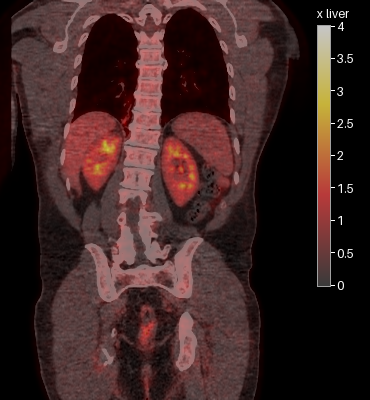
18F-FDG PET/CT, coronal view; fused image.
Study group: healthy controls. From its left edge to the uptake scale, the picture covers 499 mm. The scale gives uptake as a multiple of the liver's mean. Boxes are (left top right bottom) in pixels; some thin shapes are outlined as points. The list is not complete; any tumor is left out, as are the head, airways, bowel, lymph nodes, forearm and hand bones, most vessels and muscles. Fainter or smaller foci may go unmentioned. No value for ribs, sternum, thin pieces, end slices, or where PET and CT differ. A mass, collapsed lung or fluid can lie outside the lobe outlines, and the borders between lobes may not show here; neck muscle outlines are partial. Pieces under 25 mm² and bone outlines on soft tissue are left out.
The plane lies in the back part of the trunk.
Left kidney, (161 138 198 207), about 1.4 x liver. Right kidney (81 133 120 191): about 1.6 x liver. The liver is at (65 114 114 194), here 1.0 times the whole liver's mean. The lower lobe of the left lung is at (161 26 229 126), about 0.3 x liver. Lower lobe of the right lung (73 31 137 122) and (124 129 127 134): about 0.3 x liver. The upper lobe of the left lung is at (168 10 221 58), about 0.2 x liver. Upper lobe of the right lung (82 16 130 66): about 0.3 x liver. The spleen is at (171 114 232 176), about 0.7 x liver. Left paraspinal muscles at (151 0 162 8). The right paraspinal muscles are at (126 0 143 11). The left gluteus maximus is at (205 277 246 399), about 0.3 x liver. The right gluteus maximus is at (54 271 114 399), about 0.3 x liver. Left gluteus medius (193 243 223 311): about 0.2 x liver. Right gluteus medius, (77 251 96 296), about 0.2 x liver. Left psoas muscle (153 170 170 216): about 0.2 x liver. Right psoas muscle, (101 167 121 229), about 0.2 x liver. The left iliac bone is at (174 237 203 298), about 0.6 x liver. Left pelvic bone, (176 311 196 370), about 0.6 x liver. Right iliac bone, (85 243 114 301), about 0.5 x liver. Right ischium at (102 349 112 364). The right pelvic bone is at (110 330 114 336). The sacrum is at (110 261 175 298), about 0.5 x liver. Left scapula outline 216,0 228,0 226,3 226,8 229,10 234,18 235,21 235,31 236,33 238,35 243,35 245,38 246,41 245,46 239,47 238,45 236,44 236,40 235,39 235,25 233,22 233,19 229,14 228,10 226,9 220,2 218,2 218,1: about 0.4 x liver. Right scapula, outline 65,0 92,0 77,10 67,26 65,49 62,52 55,52 54,44 56,41 64,39 66,25 76,9 73,2, about 0.4 x liver. Vertebrae (parts of 15 levels), (163 0 170 8) and (139 4 160 15) and (152 13 160 24) and (134 15 145 25) and (139 32 160 47) and (139 50 162 63) and (139 64 161 78) and (135 79 160 94) and (134 94 160 110) and (129 111 159 128) and (124 127 159 147) and (124 147 156 167) and (120 167 152 188) and (118 189 146 203) and (139 211 161 228) and (117 212 125 223) and (110 227 131 248) and (140 229 156 248) and (146 242 169 258) and (112 245 134 264), about 0.7 x liver. The right ribs are at (118 13 132 21) and (83 16 98 27) and (135 32 139 39) and (79 34 87 46) and (74 56 81 68) and (71 76 76 88) and (69 100 74 113) and (63 123 68 138) and (61 149 64 163) and (66 179 68 189). Left ribs at (174 0 204 9) and (162 15 170 22) and (209 19 219 31) and (160 29 163 39) and (219 41 226 52) and (163 60 166 68) and (227 63 231 75) and (229 86 234 99) and (230 110 234 122) and (235 139 238 153) and (235 173 237 184) and (221 204 225 207).
On PET there is increased uptake at (168 147 178 156), (179 183 185 187) and (189 174 193 178), in or next to the left kidney (highest among them: up to 2.5 x liver). Increased uptake in or close to the right kidney lies at (94 164 101 173) and (101 141 114 153); brightest of these: up to 2.9 x liver.